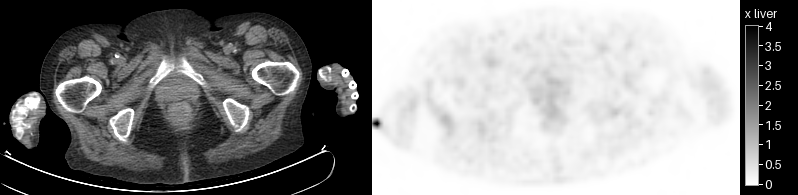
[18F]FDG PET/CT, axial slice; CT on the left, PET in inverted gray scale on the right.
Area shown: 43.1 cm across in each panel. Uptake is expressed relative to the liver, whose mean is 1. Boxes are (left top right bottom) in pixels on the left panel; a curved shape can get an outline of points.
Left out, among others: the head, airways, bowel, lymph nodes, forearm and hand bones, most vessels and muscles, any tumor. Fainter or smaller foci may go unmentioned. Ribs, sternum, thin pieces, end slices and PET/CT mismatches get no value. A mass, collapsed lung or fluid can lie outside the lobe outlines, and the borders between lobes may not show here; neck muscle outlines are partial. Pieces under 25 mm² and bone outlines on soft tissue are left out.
Pelvic level.
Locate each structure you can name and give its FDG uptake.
The left gluteus maximus is at outline 281,103 287,103 287,108 280,133 271,143 252,153 219,163 208,160 207,153 210,150 248,131, about 0.3 x liver. The right gluteus maximus is at (71 119 161 170), about 0.3 x liver. The left iliopsoas muscle is at (244 50 261 62). The right iliopsoas muscle is at (89 62 105 76). The left ischium is at (223 99 249 131), about 0.5 x liver. The left pubis is at outline 182,58 202,77 206,87 180,71 177,65. Right ischium, (110 108 133 141), about 0.4 x liver. Right pubis: (149 59 173 87). The left femur is at (252 62 299 95), about 0.2 x liver. The right femur is at (56 77 101 112), about 0.3 x liver.
There is a focus of increased uptake in or next to an elbow, forearm or hand (peak above the display maximum of 4 x liver), at (0 120 7 126).